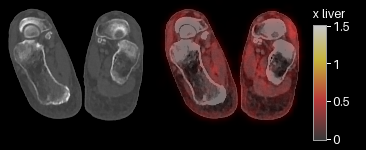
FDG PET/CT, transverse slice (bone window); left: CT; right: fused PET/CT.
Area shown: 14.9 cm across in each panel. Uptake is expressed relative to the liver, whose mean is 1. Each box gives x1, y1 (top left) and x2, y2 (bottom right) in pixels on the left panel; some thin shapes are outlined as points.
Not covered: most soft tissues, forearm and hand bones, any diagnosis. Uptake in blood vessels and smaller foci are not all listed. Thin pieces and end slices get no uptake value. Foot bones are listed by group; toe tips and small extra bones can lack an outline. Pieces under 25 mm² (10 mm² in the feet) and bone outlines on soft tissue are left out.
The slice passes through the ankles or feet.
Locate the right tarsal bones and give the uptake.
At x1=15 y1=16 x2=69 y2=104; mean uptake 0.1 times the liver's.
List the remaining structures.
Left tarsal bones: x1=96 y1=19 x2=138 y2=84; mean uptake 0.1 times the liver's